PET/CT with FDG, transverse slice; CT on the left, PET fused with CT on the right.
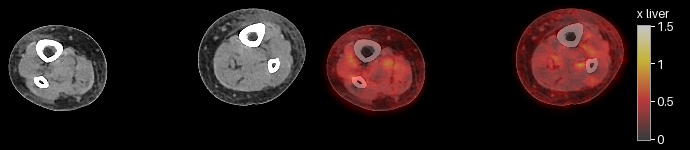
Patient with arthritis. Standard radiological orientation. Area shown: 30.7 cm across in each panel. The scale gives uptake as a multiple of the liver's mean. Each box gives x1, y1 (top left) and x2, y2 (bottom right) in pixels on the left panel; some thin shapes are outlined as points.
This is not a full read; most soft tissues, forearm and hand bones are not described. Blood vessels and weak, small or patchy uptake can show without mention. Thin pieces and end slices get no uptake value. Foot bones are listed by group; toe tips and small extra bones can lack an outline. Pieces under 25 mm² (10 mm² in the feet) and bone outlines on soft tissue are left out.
Lower legs.
Left fibula at x1=268 y1=57 x2=279 y2=72. The right fibula is at x1=34 y1=76 x2=47 y2=87. Left tibia, x1=239 y1=22 x2=265 y2=47, mean uptake 0.1 times the liver's. The right tibia is at x1=36 y1=39 x2=63 y2=61, mean uptake 0.1 times the liver's.